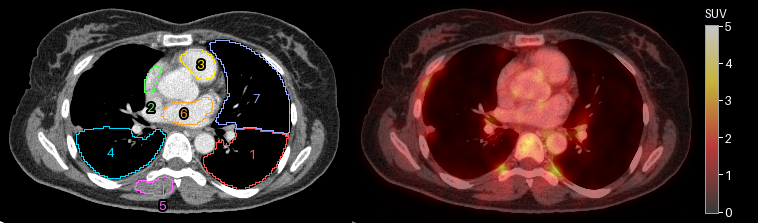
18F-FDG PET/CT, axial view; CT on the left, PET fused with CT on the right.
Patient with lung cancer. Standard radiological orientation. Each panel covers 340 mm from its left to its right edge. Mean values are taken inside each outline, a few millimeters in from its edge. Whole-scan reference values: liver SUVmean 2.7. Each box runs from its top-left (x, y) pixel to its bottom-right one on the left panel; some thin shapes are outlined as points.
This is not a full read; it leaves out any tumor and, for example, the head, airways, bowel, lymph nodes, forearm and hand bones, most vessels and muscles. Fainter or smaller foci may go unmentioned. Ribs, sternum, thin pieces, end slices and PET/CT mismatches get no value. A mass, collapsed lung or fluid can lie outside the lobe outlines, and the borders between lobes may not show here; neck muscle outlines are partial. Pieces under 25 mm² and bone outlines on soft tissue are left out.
Thoracic level.
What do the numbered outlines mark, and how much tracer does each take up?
1: left lower lobe, SUVmean 0.6, well below the liver
2: right atrium
3: right ventricular outflow tract at its junction with the pulmonary artery, SUVmean 1.7, below the liver
4: right lower lobe, SUVmean 0.7, well below the liver
5: right deep back muscles, SUVmean 1.1
6: left atrium, SUVmean 1.8, below the liver
7: left upper lobe, SUVmean 0.5, well below the liver
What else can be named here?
Right middle lobe: (70, 56) to (146, 130); SUVmean 0.5, well below the liver
Right upper lobe: (92, 45) to (162, 70)
Aorta: (158, 69) to (197, 98) and (195, 133) to (214, 153); SUVmean 1.9, below the liver
Pulmonary artery: (229, 131) to (234, 139)
Left deep back muscles: (183, 179) to (212, 199); SUVmean 0.9
Left scapula: (291, 147) to (310, 170)
Right scapula: (38, 133) to (66, 168)
Sternum: (164, 35) to (190, 45)
Vertebrae (parts of two levels): (163, 134) to (191, 161) and (147, 168) to (205, 184) and (175, 179) to (180, 185); SUVmean 2.8
Right ribs: (75, 57) to (91, 73) and (63, 100) to (68, 116) and (67, 136) to (75, 158) and (89, 174) to (120, 189)
Left ribs: (264, 56) to (283, 75) and (290, 105) to (296, 124) and (278, 146) to (288, 172) and (212, 181) to (255, 196)